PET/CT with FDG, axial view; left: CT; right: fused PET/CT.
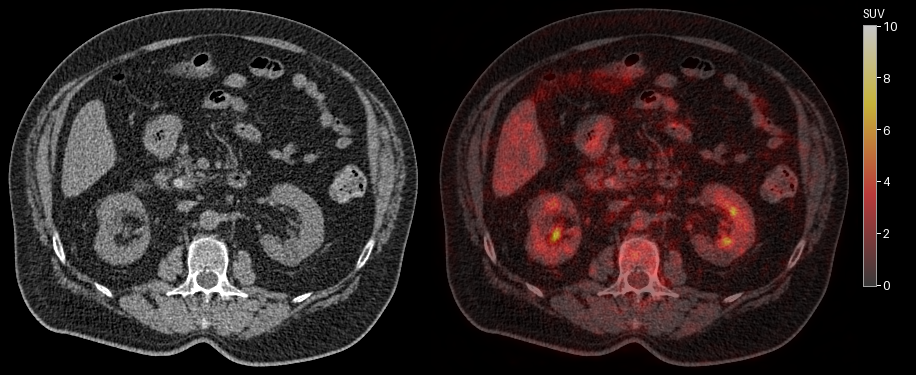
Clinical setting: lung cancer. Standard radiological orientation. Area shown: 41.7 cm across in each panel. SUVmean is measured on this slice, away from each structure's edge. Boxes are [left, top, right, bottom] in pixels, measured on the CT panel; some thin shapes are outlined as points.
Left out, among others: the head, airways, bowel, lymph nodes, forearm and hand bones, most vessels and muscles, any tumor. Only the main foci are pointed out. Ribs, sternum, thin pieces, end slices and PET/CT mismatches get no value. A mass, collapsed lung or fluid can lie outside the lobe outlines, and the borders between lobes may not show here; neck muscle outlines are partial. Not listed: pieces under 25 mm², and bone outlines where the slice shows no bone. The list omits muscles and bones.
The slice passes through the abdomen.
Left kidney [260, 183, 322, 265]: SUVmean 2.5. Right kidney, [94, 194, 150, 264], SUVmean 2.4. Liver, [62, 100, 116, 196], SUVmean 2.2. Pancreas [176, 151, 207, 188]: SUVmean 1.7. The stomach is at [155, 115, 181, 139], SUVmean 2.4. Aorta [200, 209, 219, 230]: SUVmean 2.1. The inferior vena cava is at [177, 200, 195, 211].
Increased uptake in or close to the left kidney lies at [290, 236, 301, 246] and [295, 204, 308, 217]; brightest of these: peak SUV 7.1 in this picture. On PET there is increased uptake at [118, 227, 129, 243] and [119, 200, 124, 205], in or next to the right kidney (brightest of these: peak SUV 7.6 in this picture).